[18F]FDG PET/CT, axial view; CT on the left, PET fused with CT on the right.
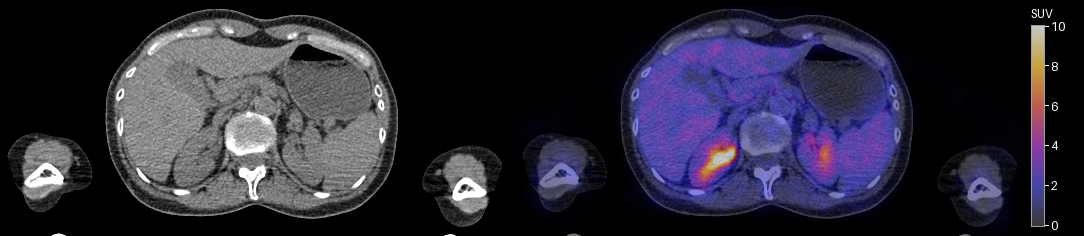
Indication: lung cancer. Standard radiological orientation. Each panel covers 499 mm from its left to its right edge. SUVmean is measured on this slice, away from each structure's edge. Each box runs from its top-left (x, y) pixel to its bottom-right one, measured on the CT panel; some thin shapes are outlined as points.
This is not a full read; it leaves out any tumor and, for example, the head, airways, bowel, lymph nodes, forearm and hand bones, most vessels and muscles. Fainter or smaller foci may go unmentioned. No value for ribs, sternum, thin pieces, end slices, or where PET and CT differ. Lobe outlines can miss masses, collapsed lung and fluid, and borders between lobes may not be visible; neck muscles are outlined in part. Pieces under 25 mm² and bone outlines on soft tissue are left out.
Abdominal level.
| Structure | Location | Uptake |
|---|---|---|
| gallbladder | (166, 60) to (196, 90) | mean SUV 1.5 |
| left kidney | (283, 128) to (320, 179) | mean SUV 3.9 |
| right kidney | (174, 130) to (216, 184) | mean SUV 5.1 |
| liver | outline (203, 37) (230, 39) (241, 45) (260, 48) (277, 48) (291, 42) (297, 44) (287, 58) (271, 69) (230, 78) (212, 75) (182, 59) (175, 59) (167, 65) (166, 79) (200, 100) (205, 115) (196, 133) (183, 143) (171, 160) (166, 178) (160, 181) (141, 169) (127, 147) (124, 133) (127, 85) (138, 66) (164, 46) | mean SUV 2.4 |
| pancreas | (214, 79) to (247, 102) | mean SUV 2.2 |
| spleen | (317, 113) to (379, 187) | mean SUV 2.5 |
| stomach with its contents | (283, 43) to (370, 119) | mean SUV 0.6 |
| aorta | (252, 94) to (277, 115) | mean SUV 1.9 |
| IVC | (221, 105) to (230, 110) | - |
| left paraspinal muscles | (260, 176) to (311, 206) | mean SUV 1.1 |
| right paraspinal muscles | (192, 177) to (247, 204) | mean SUV 1.1 |
| left humerus | (453, 177) to (485, 200) | mean SUV 1.0 |
| right humerus | (25, 163) to (62, 187) | mean SUV 1.1 |
| vertebrae (parts of two levels) | (246, 114) to (270, 122) and (227, 137) to (261, 154) and (239, 168) to (264, 198) | - |
| right ribs | (126, 68) to (134, 76) and (117, 88) to (123, 99) and (118, 119) to (122, 135) and (137, 168) to (148, 181) and (174, 190) to (188, 193) | - |
| left ribs | (375, 85) to (380, 98) and (378, 99) to (384, 109) and (380, 128) to (385, 141) and (352, 176) to (364, 187) and (315, 193) to (328, 196) | - |
Increased uptake in or close to the left kidney lies at (293, 139) to (298, 143) and (302, 140) to (317, 173); brightest of these: SUV up to 6.6 here. Increased uptake in or close to the right kidney lies at (181, 140) to (221, 182); peak above the display maximum of SUV 10.